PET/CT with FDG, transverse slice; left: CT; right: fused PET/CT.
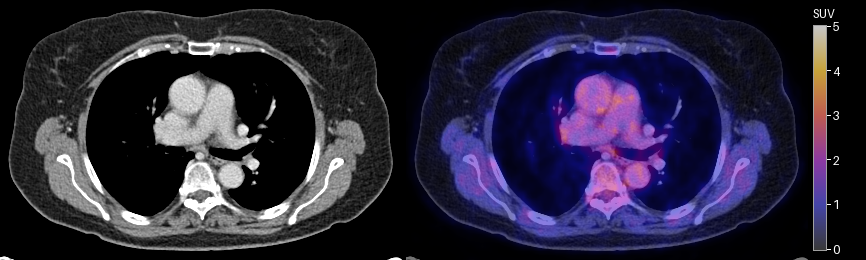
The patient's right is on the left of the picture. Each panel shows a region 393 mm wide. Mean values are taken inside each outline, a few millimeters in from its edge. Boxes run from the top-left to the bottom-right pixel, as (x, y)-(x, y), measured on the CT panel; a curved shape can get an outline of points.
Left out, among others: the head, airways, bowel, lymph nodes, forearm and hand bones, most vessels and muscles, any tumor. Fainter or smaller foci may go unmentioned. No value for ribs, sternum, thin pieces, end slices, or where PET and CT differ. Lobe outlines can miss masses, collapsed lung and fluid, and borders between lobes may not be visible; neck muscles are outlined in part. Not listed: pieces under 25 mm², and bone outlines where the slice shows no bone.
Chest.
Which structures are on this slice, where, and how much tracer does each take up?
On this slice:
- Left lower lobe: (229, 158)-(309, 209); SUVmean about 0.5
- Right lower lobe: (94, 153)-(193, 215); SUVmean about 0.5
- Left upper lobe: (202, 53)-(313, 161); SUVmean about 0.5
- Right upper lobe: (86, 51)-(205, 167); SUVmean about 0.5
- Aorta: (169, 76)-(205, 112) and (219, 162)-(242, 187); SUVmean about 2.0
- Pulmonary artery: outline (214, 84) (224, 85) (232, 93) (230, 117) (233, 132) (242, 141) (241, 147) (229, 147) (216, 129) (201, 140) (166, 140) (165, 133) (176, 135) (196, 123) and (248, 159)-(258, 169); SUVmean about 2.0
- Left deep back muscles: (206, 208)-(238, 227); SUVmean about 1.0
- Right deep back muscles: (169, 210)-(198, 227); SUVmean about 0.8
- Left scapula: outline (335, 158) (340, 158) (342, 163) (330, 173) (324, 190) (301, 208) (295, 220) (290, 222) (290, 218) (297, 208) (311, 200) (322, 189) (330, 163)
- Right scapula: outline (60, 155) (69, 157) (75, 183) (102, 208) (107, 214) (107, 218) (73, 184) (70, 169) (57, 159)
- Sternum: (188, 42)-(215, 54)
- Vertebrae (parts of two levels): (183, 162)-(215, 192) and (206, 198)-(215, 201) and (185, 201)-(218, 218); SUVmean about 2.2
- Right ribs: (111, 50)-(147, 70) and (85, 158)-(102, 194) and (179, 187)-(185, 202) and (123, 212)-(148, 224)
- Left ribs: (306, 142)-(318, 181) and (218, 190)-(242, 213) and (259, 205)-(287, 218)